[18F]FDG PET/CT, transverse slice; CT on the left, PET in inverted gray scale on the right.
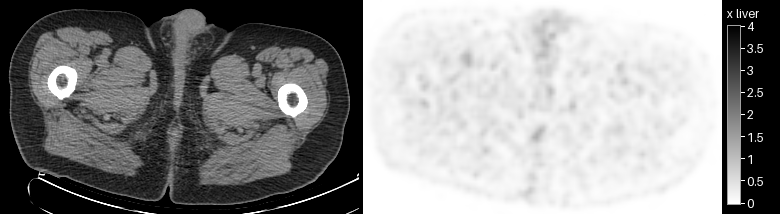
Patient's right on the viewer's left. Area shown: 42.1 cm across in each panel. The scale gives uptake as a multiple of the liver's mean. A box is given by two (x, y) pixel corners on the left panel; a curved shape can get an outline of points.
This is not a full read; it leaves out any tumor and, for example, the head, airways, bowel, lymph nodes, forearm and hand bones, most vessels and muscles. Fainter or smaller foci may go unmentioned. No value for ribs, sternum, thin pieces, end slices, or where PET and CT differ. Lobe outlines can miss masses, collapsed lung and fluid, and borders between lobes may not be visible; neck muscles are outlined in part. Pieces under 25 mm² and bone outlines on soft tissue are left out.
Level of the upper thighs, below the pelvic bones.
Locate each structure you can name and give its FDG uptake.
Left gluteus maximus, (202, 128)-(297, 184), mean uptake 0.3 times the liver's. The right gluteus maximus is at (48, 114)-(138, 172), mean uptake 0.3 times the liver's. Left femur, (278, 84)-(307, 116), mean uptake 0.3 times the liver's. The right femur is at (48, 66)-(77, 99), mean uptake 0.4 times the liver's.